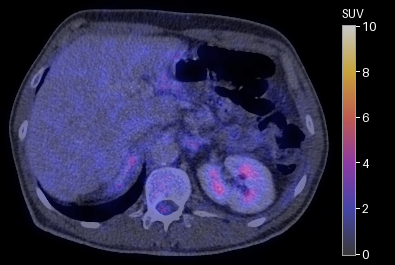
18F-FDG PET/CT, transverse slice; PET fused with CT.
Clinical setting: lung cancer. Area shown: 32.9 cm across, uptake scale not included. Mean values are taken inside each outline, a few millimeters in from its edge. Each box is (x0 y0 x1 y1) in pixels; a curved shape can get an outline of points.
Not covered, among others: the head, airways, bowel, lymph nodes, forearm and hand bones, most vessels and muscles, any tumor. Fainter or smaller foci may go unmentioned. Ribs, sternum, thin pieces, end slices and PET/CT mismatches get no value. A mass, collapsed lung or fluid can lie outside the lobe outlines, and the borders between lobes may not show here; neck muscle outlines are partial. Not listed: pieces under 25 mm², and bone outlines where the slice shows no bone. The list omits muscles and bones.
Level of the lung bases and upper abdomen.
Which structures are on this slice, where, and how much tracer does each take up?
Anatomy and uptake:
Left adrenal: (183 136 209 150)
Left kidney: (197 154 275 213); mean SUV 2.3, above the liver
Right kidney: (114 176 122 187)
Liver: (26 34 186 201); mean SUV 1.4
Lower lobe of the right lung: outline 140,177 141,190 135,201 107,218 95,221 74,218 53,204 66,208 106,205 129,193
Pancreas: (191 106 213 127); mean SUV 1.6, similar to the liver
Stomach with its contents: (173 56 207 99); mean SUV 0.8, below the liver
Aorta: (151 139 179 164); mean SUV 1.3, similar to the liver
IVC: (128 125 146 139)
Portal or splenic vein: (139 83 153 98) and (187 114 193 125)
On PET there is increased uptake at (215 184 221 191) and (242 168 250 174), in or next to the left kidney (brightest of these: SUV up to 4.6 here).